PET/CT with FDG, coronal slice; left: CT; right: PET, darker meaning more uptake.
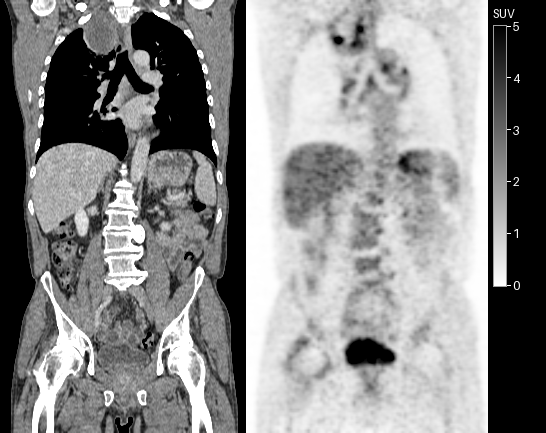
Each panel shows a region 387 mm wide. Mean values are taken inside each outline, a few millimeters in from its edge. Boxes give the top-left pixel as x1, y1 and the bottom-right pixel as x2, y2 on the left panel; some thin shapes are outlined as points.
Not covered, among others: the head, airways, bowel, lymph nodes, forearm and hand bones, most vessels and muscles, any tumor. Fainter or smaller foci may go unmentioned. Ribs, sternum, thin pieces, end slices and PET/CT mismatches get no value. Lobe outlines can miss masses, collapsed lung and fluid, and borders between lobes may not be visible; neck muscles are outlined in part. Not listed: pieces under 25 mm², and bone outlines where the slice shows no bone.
The plane lies in the middle of the trunk.
The left adrenal gland is at x1=148 y1=182 x2=154 y2=192. The right adrenal gland is at x1=97 y1=180 x2=103 y2=192. The urinary bladder is at x1=98 y1=339 x2=147 y2=368, peak above SUV 5, the top of the scale. Left kidney at x1=159 y1=221 x2=171 y2=231. Right kidney x1=74 y1=208 x2=88 y2=235: SUVmean 2.3, similar to the liver. The liver is at x1=32 y1=142 x2=114 y2=231, SUVmean 2.7. Left lower lobe, x1=149 y1=94 x2=216 y2=164, SUVmean 0.5, well below the liver. Right lower lobe x1=36 y1=92 x2=126 y2=160 and x1=112 y1=109 x2=116 y2=111: SUVmean 0.5, well below the liver. Right middle lobe at outline 68,94 78,94 78,95 70,95 69,96 64,96 63,98 59,98 58,100 56,100 55,102 52,102 51,104 48,104 47,106 45,106 45,99 49,99 50,97 56,97 57,96 67,96. The left upper lobe is at x1=131 y1=13 x2=204 y2=108, SUVmean 0.5, well below the liver. Right upper lobe, x1=45 y1=30 x2=114 y2=98, SUVmean 0.5, well below the liver. The pancreas is at x1=167 y1=199 x2=187 y2=207, SUVmean 1.8, below the liver. Spleen, x1=192 y1=150 x2=215 y2=205, SUVmean 1.9, below the liver. Left atrium x1=120 y1=103 x2=140 y2=125: SUVmean 1.9, below the liver. Aorta, x1=131 y1=133 x2=149 y2=181 and x1=133 y1=51 x2=149 y2=66, SUVmean 2.0, below the liver. The right iliac artery is at outline 106,298 110,299 108,300 108,303 106,303 102,307 99,313 99,321 97,325 95,325 95,313 97,312 100,304. Left iliac vein, x1=128 y1=285 x2=152 y2=320, SUVmean 1.9, below the liver. Right iliac vein x1=102 y1=285 x2=110 y2=301: SUVmean 1.7, below the liver. The right external iliac vein is at x1=93 y1=326 x2=97 y2=333. The inferior vena cava is at x1=109 y1=165 x2=110 y2=170 and x1=112 y1=157 x2=114 y2=160. Portal and splenic vein: x1=169 y1=191 x2=187 y2=198. The pulmonary artery is at x1=143 y1=75 x2=162 y2=87, SUVmean 2.3, similar to the liver. The left gluteus medius is at x1=197 y1=277 x2=224 y2=361, SUVmean 0.8. The right gluteus medius is at x1=18 y1=285 x2=45 y2=363, SUVmean 0.7. Left gluteus minimus, outline 193,309 197,311 199,335 206,350 209,352 210,361 200,351 191,335 189,311, SUVmean 0.8. Right gluteus minimus outline 47,302 54,309 56,331 53,340 43,346 42,350 32,359 45,333: SUVmean 0.7. Left iliopsoas, x1=141 y1=221 x2=192 y2=325, SUVmean 0.7. Right iliopsoas x1=53 y1=234 x2=103 y2=333: SUVmean 0.7. The left ilium and acetabulum are at outline 197,266 202,270 201,284 187,307 187,333 190,337 192,350 181,350 179,348 171,353 167,351 161,360 162,372 161,374 156,374 158,351 163,330 188,301 193,291, SUVmean 1.4. Left inferior pubic (ischiopubic) ramus, x1=137 y1=390 x2=145 y2=404, SUVmean 1.1. Right ilium and acetabulum outline 46,270 49,272 51,288 58,305 89,339 92,354 92,374 89,374 87,370 88,362 86,358 82,355 80,357 77,351 54,348 59,336 59,328 57,327 55,307 41,280: SUVmean 1.3. Right inferior pubic (ischiopubic) ramus: x1=104 y1=390 x2=112 y2=406. The left clavicle is at x1=159 y1=0 x2=168 y2=6. The right clavicle is at x1=76 y1=2 x2=85 y2=12. The left femur is at x1=167 y1=347 x2=211 y2=432, SUVmean 0.8. Right femur, x1=32 y1=345 x2=81 y2=432, SUVmean 1.1. Left humerus x1=188 y1=0 x2=212 y2=8: SUVmean 0.6. The right humerus is at x1=31 y1=0 x2=54 y2=14, SUVmean 0.7. Right scapula at x1=29 y1=92 x2=30 y2=100. Vertebrae (parts of 8 levels) x1=112 y1=0 x2=132 y2=5 and x1=115 y1=7 x2=131 y2=21 and x1=115 y1=172 x2=130 y2=185 and x1=112 y1=189 x2=135 y2=207 and x1=106 y1=210 x2=132 y2=230 and x1=102 y1=232 x2=134 y2=252 and x1=104 y1=255 x2=135 y2=275 and x1=108 y1=277 x2=135 y2=290: SUVmean 2.4. The right ribs are at x1=78 y1=15 x2=89 y2=23 and x1=55 y1=36 x2=63 y2=44 and x1=45 y1=56 x2=50 y2=65 and x1=42 y1=73 x2=45 y2=80 and x1=39 y1=86 x2=42 y2=95 and x1=39 y1=97 x2=42 y2=106 and x1=39 y1=114 x2=42 y2=126 and x1=35 y1=137 x2=39 y2=151 and x1=31 y1=165 x2=34 y2=175 and x1=29 y1=199 x2=32 y2=213. Left ribs at x1=153 y1=11 x2=168 y2=18 and x1=184 y1=30 x2=192 y2=38 and x1=197 y1=51 x2=201 y2=57 and x1=202 y1=64 x2=206 y2=72 and x1=205 y1=81 x2=209 y2=89 and x1=207 y1=96 x2=211 y2=104 and x1=208 y1=114 x2=213 y2=126 and x1=212 y1=139 x2=217 y2=153 and x1=217 y1=171 x2=220 y2=183 and x1=217 y1=208 x2=220 y2=220.
A focus of increased uptake lies in the chest, right of the midline, next to the right upper lobe, at x1=86 y1=36 x2=97 y2=44; peak above SUV 5, the top of the scale. Focal uptake in the chest, right of the midline, at x1=104 y1=24 x2=117 y2=46: peak above SUV 5, the top of the scale. There is a focus of increased uptake in the lower chest or upper abdomen, left of the midline (peak above SUV 5, the top of the scale), at x1=153 y1=157 x2=162 y2=171.